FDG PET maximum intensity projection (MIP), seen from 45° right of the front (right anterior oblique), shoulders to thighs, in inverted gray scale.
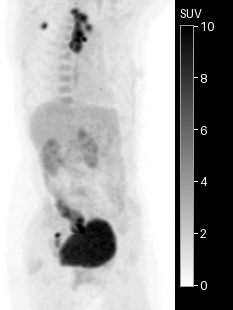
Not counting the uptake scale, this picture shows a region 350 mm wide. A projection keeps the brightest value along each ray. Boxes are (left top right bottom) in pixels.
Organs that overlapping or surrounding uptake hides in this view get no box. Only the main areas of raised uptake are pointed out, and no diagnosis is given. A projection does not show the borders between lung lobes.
| Structure | Location | Uptake |
|---|---|---|
| left kidney | (73 122 104 172) | peak SUV 5.5 in this picture |
| right kidney | (36 135 68 178) | peak SUV 5.4 in this picture |
| urinary bladder | (56 216 119 270) | peak above SUV 10, the top of the scale |
An area of increased uptake lies in the chest, right of the midline, covering (67 6 94 54); peak above SUV 10, the top of the scale. A focus of increased uptake lies in the right lung field, in or next to the right upper lobe, at (39 21 48 30); peak SUV 8.0 in this picture.
Further areas of uptake project over the abdomen or pelvis at (55 198 86 233) and (53 231 62 249); brightest of these: peak above SUV 10, the top of the scale.